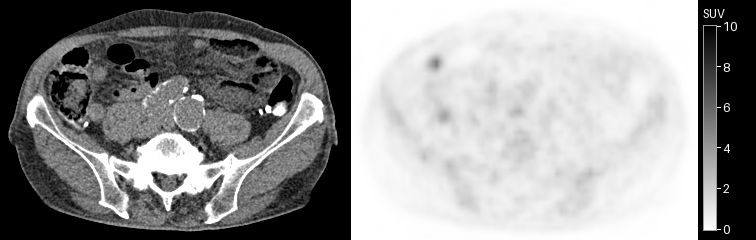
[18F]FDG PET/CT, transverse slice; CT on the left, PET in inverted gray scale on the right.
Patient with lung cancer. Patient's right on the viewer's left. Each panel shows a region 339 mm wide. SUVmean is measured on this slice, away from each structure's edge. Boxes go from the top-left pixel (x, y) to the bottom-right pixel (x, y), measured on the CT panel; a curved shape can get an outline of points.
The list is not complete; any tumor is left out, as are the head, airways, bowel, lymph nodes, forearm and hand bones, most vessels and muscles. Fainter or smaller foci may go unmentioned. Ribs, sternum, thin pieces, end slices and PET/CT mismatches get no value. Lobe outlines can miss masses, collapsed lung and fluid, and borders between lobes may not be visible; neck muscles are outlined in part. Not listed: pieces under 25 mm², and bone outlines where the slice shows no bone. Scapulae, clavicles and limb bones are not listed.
The slice passes through the pelvis.
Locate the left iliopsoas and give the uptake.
At (204, 112) to (291, 156); SUVmean 1.0.
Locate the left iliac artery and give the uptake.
At (173, 97) to (204, 131); SUVmean 1.2.
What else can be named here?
Vertebra: (138, 134) to (200, 160); SUVmean 1.7
Right gluteus maximus: (70, 192) to (100, 211)
Left gluteus maximus: (236, 194) to (275, 217); SUVmean 0.6
Right iliac artery: (144, 78) to (186, 116); SUVmean 1.6
Left hip bone: outline (302, 92) (309, 92) (320, 100) (321, 120) (282, 143) (244, 175) (235, 198) (235, 210) (215, 222) (205, 222) (209, 217) (205, 206) (221, 188) (233, 158) (254, 157) (285, 131) (298, 108); SUVmean 1.6
Right iliac vein: (135, 112) to (163, 137); SUVmean 1.4
Right iliacus: outline (62, 127) (94, 138) (101, 144) (100, 150) (88, 148) (67, 136)
Left gluteus medius: outline (313, 126) (321, 129) (320, 143) (305, 167) (269, 190) (245, 197) (242, 189) (250, 175) (273, 155) (300, 140); SUVmean 0.7
Right gluteus medius: (33, 129) to (98, 194); SUVmean 0.8
Left deep back muscles: (175, 198) to (201, 225); SUVmean 0.7
Right psoas: (102, 103) to (140, 140); SUVmean 1.2
Sacrum: outline (110, 157) (132, 163) (138, 158) (167, 163) (200, 160) (201, 164) (229, 158) (231, 163) (226, 173) (219, 174) (208, 188) (175, 194) (167, 210) (161, 195) (148, 183) (135, 185) (134, 180) (113, 171); SUVmean 1.3
Right hip bone: outline (38, 94) (62, 134) (88, 151) (106, 154) (117, 187) (128, 195) (128, 217) (119, 216) (99, 202) (101, 186) (98, 178) (77, 151) (40, 123) (32, 125) (28, 122) (28, 101); SUVmean 1.6
Right deep back muscles: (132, 192) to (161, 223); SUVmean 0.8
Left iliac vein: (162, 112) to (174, 130)
There is also increased uptake at (82, 60) to (87, 67) (peak SUV 4.9 in this picture), outside the named organs.